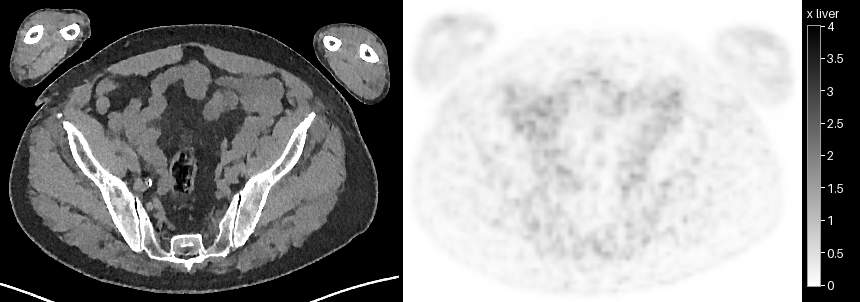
18F-FDG PET/CT, axial view; left: CT; right: PET, darker meaning more uptake.
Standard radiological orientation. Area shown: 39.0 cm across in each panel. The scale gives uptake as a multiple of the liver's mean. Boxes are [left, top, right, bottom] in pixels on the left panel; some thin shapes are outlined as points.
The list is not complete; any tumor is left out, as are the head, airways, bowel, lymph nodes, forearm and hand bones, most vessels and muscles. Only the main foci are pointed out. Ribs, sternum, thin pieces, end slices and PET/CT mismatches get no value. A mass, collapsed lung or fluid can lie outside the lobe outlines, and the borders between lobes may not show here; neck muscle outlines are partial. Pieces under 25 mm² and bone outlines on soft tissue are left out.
The slice passes through the pelvis.
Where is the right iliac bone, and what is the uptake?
Outline 64,119 79,130 94,158 120,179 133,196 139,221 139,245 136,248 130,248 124,240 100,187 73,157 63,126; about 0.5 x liver.
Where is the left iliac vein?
At [224, 167, 239, 183].
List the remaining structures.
Left gluteus maximus: outline 323,198 333,199 333,208 313,231 257,265 245,268 237,265 235,259 272,227; about 0.2 x liver
Right iliac vein: [124, 147, 140, 174]
Sacrum: outline 235,195 239,198 231,230 233,246 228,247 225,255 209,255 194,261 187,269 183,261 150,257 145,249 141,249 137,198 153,224 157,245 168,253 170,238 175,235 200,233 203,249 213,247 218,222; about 0.6 x liver
Left gluteus medius: outline 331,130 339,135 342,147 339,181 331,188 298,201 282,214 264,217 274,196 311,163; about 0.2 x liver
Left iliac bone: outline 312,112 316,115 306,129 299,158 293,168 271,185 253,231 243,245 235,246 235,218 241,190 250,178 265,172 280,157 292,133; about 0.5 x liver
Left iliopsoas muscle: [237, 107, 305, 175]; about 0.3 x liver
Right gluteus minimus: outline 50,122 59,125 69,152 96,189 89,188 70,171 47,129; about 0.2 x liver
Right iliopsoas muscle: [67, 110, 123, 174]; about 0.2 x liver
Right gluteus maximus: outline 32,193 49,199 126,244 145,262 145,271 112,265 70,243 35,211; about 0.2 x liver
Left iliac artery: [237, 162, 243, 171]
Right iliac artery: [115, 122, 127, 136]
Left gluteus minimus: outline 314,121 326,125 316,151 302,171 280,183 300,158 307,129; about 0.2 x liver
Right gluteus medius: outline 40,130 48,135 63,168 102,205 108,218 93,217 74,204 38,191 33,186 30,177 32,136; about 0.2 x liver